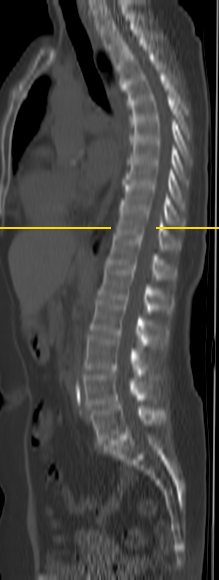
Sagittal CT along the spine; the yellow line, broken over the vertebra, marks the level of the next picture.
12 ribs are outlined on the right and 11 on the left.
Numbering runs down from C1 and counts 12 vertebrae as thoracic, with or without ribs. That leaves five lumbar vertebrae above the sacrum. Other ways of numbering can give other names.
Level: T11.
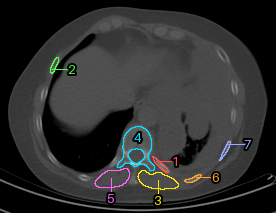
Transverse CT slice, bone window.
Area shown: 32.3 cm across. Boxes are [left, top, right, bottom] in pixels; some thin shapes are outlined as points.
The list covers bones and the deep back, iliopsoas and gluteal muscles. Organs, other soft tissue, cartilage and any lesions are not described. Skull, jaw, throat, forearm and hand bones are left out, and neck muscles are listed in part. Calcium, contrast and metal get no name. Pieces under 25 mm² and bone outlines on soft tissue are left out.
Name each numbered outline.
1: left rib
2: right rib
3: left deep back muscles
4: T11 vertebra
5: right deep back muscles
6: left rib
7: left rib
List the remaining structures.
Part of T10: [129, 175, 136, 184]
Right ribs: [41, 88, 47, 102] and [37, 116, 41, 132] and [111, 151, 121, 164] and [48, 152, 58, 166] and [79, 175, 91, 180]
Left ribs: [217, 48, 229, 64] and [231, 82, 237, 95] and [231, 109, 234, 123]